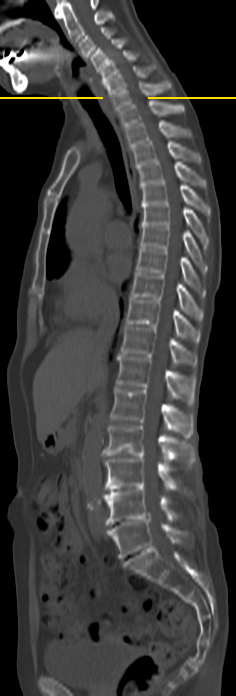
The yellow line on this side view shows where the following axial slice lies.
The line crosses the C7 vertebral body.
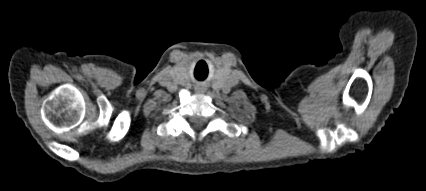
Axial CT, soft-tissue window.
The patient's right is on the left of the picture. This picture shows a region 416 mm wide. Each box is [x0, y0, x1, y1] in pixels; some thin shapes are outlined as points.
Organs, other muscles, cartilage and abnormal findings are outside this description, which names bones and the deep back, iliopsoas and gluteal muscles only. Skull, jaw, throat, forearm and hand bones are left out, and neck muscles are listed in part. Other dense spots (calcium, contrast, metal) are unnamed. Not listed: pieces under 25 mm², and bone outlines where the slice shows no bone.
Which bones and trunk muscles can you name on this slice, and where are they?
Anatomy:
C7 vertebra: [162, 91, 218, 119] and [176, 122, 194, 138] and [199, 123, 218, 136]
Part of T1: [212, 120, 240, 136] and [158, 120, 183, 135]
Left clavicle: [318, 131, 334, 148]
Right clavicle: [105, 112, 129, 141]
Left humerus: [344, 68, 372, 113]
Right humerus: [41, 84, 85, 133]
Left scapula: [334, 124, 356, 143]
Right scapula: outline 101,97 111,108 107,123 94,125 85,131 78,132 76,129 82,122 94,124 98,120 100,115 98,100 and [50, 142, 77, 159]
Left deep back muscles: [204, 135, 233, 159]
Right deep back muscles: [163, 137, 190, 157]